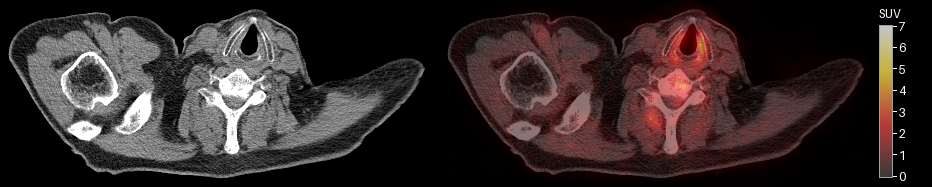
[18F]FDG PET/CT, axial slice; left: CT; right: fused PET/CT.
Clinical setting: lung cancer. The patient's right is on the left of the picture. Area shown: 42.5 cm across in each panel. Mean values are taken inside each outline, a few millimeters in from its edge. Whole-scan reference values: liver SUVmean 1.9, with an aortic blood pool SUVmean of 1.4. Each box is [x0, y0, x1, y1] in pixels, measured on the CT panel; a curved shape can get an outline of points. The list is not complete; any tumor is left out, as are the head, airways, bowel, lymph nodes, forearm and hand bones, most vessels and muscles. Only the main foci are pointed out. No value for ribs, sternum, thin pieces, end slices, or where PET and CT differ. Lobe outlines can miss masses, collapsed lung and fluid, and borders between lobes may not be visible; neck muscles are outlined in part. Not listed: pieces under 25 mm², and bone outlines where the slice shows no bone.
Level of the lower cervical spine.
Left deep back muscles (part) [241, 109, 269, 144]: SUVmean 1.1. The right deep back muscles (part) are at [192, 108, 222, 142], SUVmean 1.0 away from the focus. Right clavicle [116, 93, 150, 133]: SUVmean 0.8. The right humerus is at [61, 51, 117, 110], SUVmean 0.4. Right scapula [70, 119, 100, 139]: SUVmean 0.5. Cervical vertebrae (parts of two levels), [210, 69, 263, 96] and [261, 85, 268, 88] and outline 201,88 219,94 226,107 233,111 242,108 255,92 265,94 262,102 247,105 237,118 235,141 239,148 234,153 226,150 226,114 222,108 207,102, SUVmean 2.5.
There is a focus of increased uptake in the lower neck, left of the midline, in front of the spine (peak SUV 4.2 in this picture), at [257, 34, 267, 64]. A focus of increased uptake lies in the lower neck, near the midline, in front of the spine, at [232, 53, 238, 62]; peak SUV 3.2 in this picture. A focus of increased uptake lies in the right deep back muscles, at [209, 112, 220, 124]; peak SUV 3.2 in this picture.